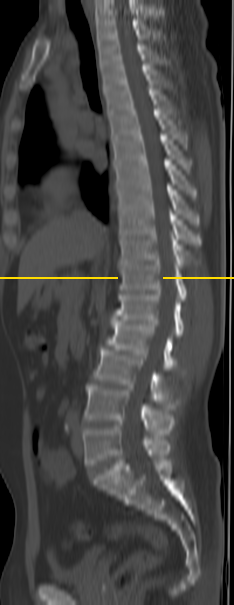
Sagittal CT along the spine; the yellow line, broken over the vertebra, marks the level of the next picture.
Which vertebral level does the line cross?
Level: T12.
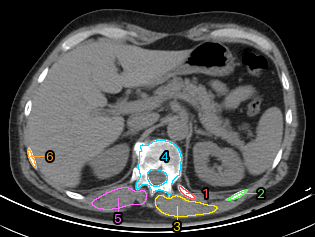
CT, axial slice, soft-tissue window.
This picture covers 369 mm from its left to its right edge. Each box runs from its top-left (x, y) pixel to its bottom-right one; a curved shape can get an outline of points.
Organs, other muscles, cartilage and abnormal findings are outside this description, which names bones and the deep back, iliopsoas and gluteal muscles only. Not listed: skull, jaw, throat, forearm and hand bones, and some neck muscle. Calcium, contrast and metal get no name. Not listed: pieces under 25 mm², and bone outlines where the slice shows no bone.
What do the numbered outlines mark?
1: left 12th rib
2: left 11th rib
3: left deep back muscles
4: T12 vertebra
5: right deep back muscles
6: right 10th rib
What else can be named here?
Left 8th rib: (282, 74) to (288, 89)
Left 9th rib: (286, 111) to (291, 123)
Left 10th rib: (273, 151) to (281, 167)
Right 7th rib: (62, 43) to (67, 48)
Right 8th rib: (38, 69) to (46, 81)
Right 9th rib: (25, 101) to (30, 115)
Right 11th rib: (67, 192) to (82, 198)
Right 12th rib: (131, 168) to (139, 180)